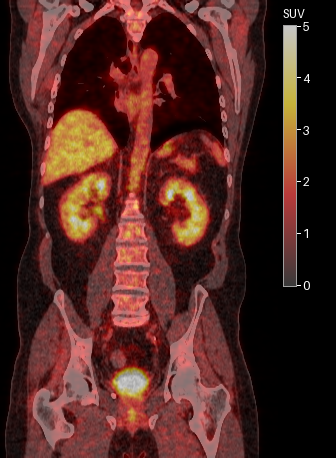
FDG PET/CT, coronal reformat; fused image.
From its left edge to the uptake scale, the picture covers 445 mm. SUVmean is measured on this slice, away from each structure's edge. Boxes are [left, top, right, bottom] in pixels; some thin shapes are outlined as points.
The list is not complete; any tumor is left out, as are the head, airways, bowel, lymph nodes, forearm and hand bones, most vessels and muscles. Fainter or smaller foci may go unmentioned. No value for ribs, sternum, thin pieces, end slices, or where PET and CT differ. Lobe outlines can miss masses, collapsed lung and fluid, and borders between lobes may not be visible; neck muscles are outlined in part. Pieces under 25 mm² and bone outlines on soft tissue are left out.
The plane lies in the middle of the trunk.
On this slice:
Left adrenal: [160, 169, 164, 175]
Bladder: [117, 377, 144, 393]; peak above the display maximum of SUV 5
Left kidney: [158, 176, 208, 245]; mean SUV 3.4
Right kidney: [59, 171, 110, 239]; mean SUV 3.2
Liver: [43, 111, 116, 183]; mean SUV 3.0
Lower lobe of the left lung: [151, 75, 222, 151] and [153, 64, 169, 83]; mean SUV 0.4
Lower lobe of the right lung: [53, 58, 127, 147]; mean SUV 0.5
Middle lobe of the right lung: [103, 68, 108, 74]
Upper lobe of the left lung: [141, 13, 217, 93]; mean SUV 0.4
Upper lobe of the right lung: [65, 17, 125, 68]; mean SUV 0.5
Pancreas: [177, 158, 194, 170]; mean SUV 2.3
Spleen: outline 200,135 204,135 211,143 218,146 223,164 219,164 210,148 203,144 203,141 200,140 and [166, 137, 178, 144]; mean SUV 1.9
Stomach with its contents: [156, 150, 168, 157]
Aorta: [130, 49, 157, 185]; mean SUV 1.9
Pulmonary artery: [163, 75, 173, 89]
Left gluteus medius: [200, 300, 230, 378]; mean SUV 0.8
Right gluteus medius: [29, 304, 59, 391]; mean SUV 0.8
Left gluteus minimus: [192, 327, 214, 382]; mean SUV 1.1
Right gluteus minimus: outline 64,330 71,347 70,356 58,382 50,388 45,388 54,373 60,356 60,336; mean SUV 1.4
Left psoas muscle: [146, 225, 173, 318]; mean SUV 0.8
Left iliopsoas muscle: [168, 298, 193, 341]; mean SUV 0.8
Right psoas muscle: [86, 229, 114, 322]; mean SUV 0.8
Right iliopsoas muscle: [65, 298, 91, 335]; mean SUV 0.7
Left iliac bone and acetabulum: outline 197,283 206,291 191,340 191,354 199,373 178,376 173,381 169,391 173,390 173,393 179,399 175,401 173,397 170,397 168,401 165,401 164,389 170,365 170,343 178,340 191,322 195,307 194,287; mean SUV 1.0
Left ischiopubic ramus: [148, 415, 157, 429]
Right iliac bone and acetabulum: outline 57,289 63,291 65,311 71,326 82,338 88,338 89,336 91,338 89,367 96,387 97,404 82,403 82,398 87,393 84,385 79,380 65,380 64,378 71,358 72,343 64,317 60,312 59,306 54,301; mean SUV 1.0
Right ischiopubic ramus: [106, 415, 115, 429]
Sacrum: [113, 315, 145, 326]; mean SUV 1.7
Left clavicle: [185, 0, 197, 12]; mean SUV 0.4
Right clavicle: [79, 0, 91, 10]; mean SUV 0.5
Left femur: [171, 372, 229, 457]; mean SUV 0.7
Right femur: [32, 375, 87, 448]; mean SUV 0.6
Left humerus: [221, 0, 233, 8]
Right humerus: [38, 0, 59, 10]; mean SUV 0.4
Left scapula: outline 200,8 225,8 229,11 229,18 226,21 228,38 234,49 240,79 239,108 236,113 235,90 224,39 213,23 200,18 198,14; mean SUV 0.8
Right scapula: outline 61,2 66,6 77,6 78,14 77,16 72,16 67,12 63,20 56,26 44,49 41,65 37,71 32,98 31,75 40,52 43,11 44,9 48,11 49,9 58,8; mean SUV 0.8
Vertebrae (parts of 10 levels): [142, 0, 148, 1] and [111, 0, 161, 18] and [126, 21, 144, 35] and [132, 38, 140, 42] and [128, 191, 135, 196] and [121, 201, 143, 217] and [116, 221, 146, 241] and [113, 246, 148, 266] and [112, 270, 147, 292] and [111, 295, 147, 314]; mean SUV 1.9
Right ribs: [95, 4, 113, 18] and [75, 30, 81, 38] and [60, 54, 65, 65] and [54, 75, 59, 85] and [51, 86, 56, 97] and [48, 101, 52, 112] and [48, 116, 51, 127] and [45, 137, 48, 149] and [41, 163, 44, 174] and [40, 195, 42, 207] and [45, 231, 48, 237]
Left ribs: [159, 2, 171, 10] and [186, 24, 194, 35] and [205, 49, 211, 59] and [215, 75, 220, 87] and [219, 96, 223, 106] and [221, 111, 225, 121] and [222, 128, 226, 138] and [224, 148, 228, 160] and [227, 175, 231, 185] and [224, 208, 228, 219]
On PET there is increased uptake at [167, 190, 172, 198], [186, 191, 192, 200] and [194, 229, 197, 232], in or next to the left kidney (brightest of these: peak above the display maximum of SUV 5). On PET there is increased uptake at [70, 216, 76, 220], [78, 221, 85, 228] and [97, 182, 103, 190], in or next to the right kidney (highest among them: peak above the display maximum of SUV 5).